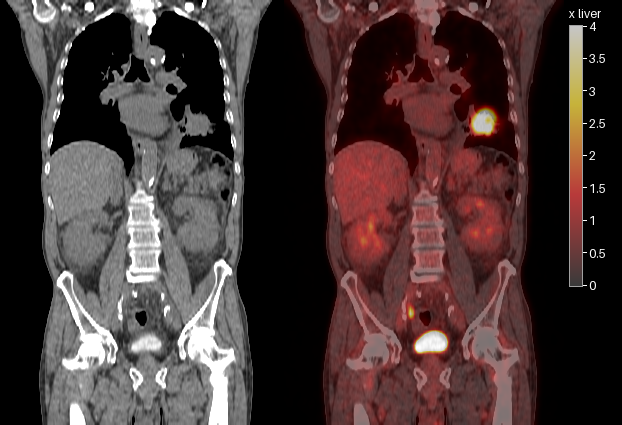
[18F]FDG PET/CT, coronal slice; CT on the left, PET fused with CT on the right.
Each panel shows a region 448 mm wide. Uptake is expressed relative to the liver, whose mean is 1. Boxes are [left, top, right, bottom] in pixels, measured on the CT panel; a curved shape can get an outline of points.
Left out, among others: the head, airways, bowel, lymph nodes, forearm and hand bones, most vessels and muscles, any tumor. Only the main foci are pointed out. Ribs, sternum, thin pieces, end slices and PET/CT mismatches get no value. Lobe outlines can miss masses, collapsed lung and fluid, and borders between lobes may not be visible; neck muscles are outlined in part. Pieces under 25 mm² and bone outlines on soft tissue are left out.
The plane lies in the middle of the trunk.
The left adrenal gland is at [162, 175, 172, 190]. Urinary bladder [131, 334, 158, 358]: peak above 4 times the liver's mean, the top of the scale. Left kidney, [172, 197, 217, 249], mean uptake 1.0 times the liver's. Right kidney [64, 209, 107, 261]: mean uptake 1.2 times the liver's. The liver is at [51, 141, 121, 224], here 1.0 times the whole liver's mean. Left lower lobe, [180, 78, 232, 158] and [172, 109, 183, 118] and [181, 128, 184, 130], mean uptake 0.3 times the liver's. The right lower lobe is at [51, 100, 133, 171], mean uptake 0.3 times the liver's. Right middle lobe at [69, 94, 110, 111] and [62, 100, 65, 108]. Left upper lobe, [151, 12, 222, 111], mean uptake 0.2 times the liver's. The right upper lobe is at [64, 16, 130, 99], mean uptake 0.2 times the liver's. The spleen is at [206, 169, 225, 186] and [194, 178, 201, 190]. Stomach, [166, 150, 197, 174], mean uptake 0.9 times the liver's. The left atrium is at [121, 94, 161, 130], mean uptake 0.7 times the liver's. Aorta [141, 141, 157, 183] and [148, 47, 163, 61]: mean uptake 0.7 times the liver's. Left iliac artery at [164, 306, 170, 321]. Right iliac artery: [117, 297, 121, 318]. Left iliac vein [168, 300, 180, 330] and [146, 281, 165, 293]: mean uptake 0.8 times the liver's. Right iliac vein [122, 281, 132, 296] and [111, 312, 119, 330]: mean uptake 0.9 times the liver's. The inferior vena cava is at [111, 172, 121, 205], mean uptake 0.9 times the liver's. Pulmonary artery [106, 84, 131, 99] and [157, 75, 184, 90]: mean uptake 0.7 times the liver's. The left gluteus medius is at [225, 278, 240, 343], mean uptake 0.4 times the liver's. Right gluteus medius, [45, 294, 62, 358], mean uptake 0.4 times the liver's. Left gluteus minimus, [216, 297, 229, 343], mean uptake 0.4 times the liver's. Right gluteus minimus, [62, 297, 74, 346], mean uptake 0.5 times the liver's. The left iliopsoas is at outline 159,212 161,212 172,240 182,256 191,296 194,296 196,287 204,280 207,272 213,272 214,275 214,286 211,293 206,297 190,321 183,321 179,309 166,286 161,233 163,222 159,218 and [207, 375, 210, 383], mean uptake 0.4 times the liver's. Right iliopsoas, outline 121,225 124,231 125,250 121,290 110,316 108,327 99,327 76,296 74,287 75,284 78,284 84,294 99,296 101,275 105,262 111,252 118,228 and [82, 375, 91, 393], mean uptake 0.4 times the liver's. Left ilium and acetabulum, outline 221,259 228,266 231,274 225,275 217,297 212,325 214,333 211,336 195,336 189,346 183,347 184,358 180,358 177,352 180,334 185,325 194,318 196,312 205,305 206,300 212,293 215,286 215,262 220,262, mean uptake 0.4 times the liver's. Left pubic bone at [155, 369, 166, 386]. The right ilium and acetabulum are at outline 62,272 69,272 72,275 72,290 80,305 88,312 88,315 91,316 99,328 104,328 113,337 117,356 115,361 108,361 107,353 103,352 100,346 95,346 94,343 84,343 81,340 80,328 73,318 62,287 57,286 57,278 60,277, mean uptake 0.5 times the liver's. Right pubic bone: [130, 369, 142, 390]. Left clavicle at [185, 3, 193, 11]. The right clavicle is at [85, 3, 93, 11]. The left femur is at [188, 334, 234, 424], mean uptake 0.2 times the liver's. Right femur, [62, 341, 105, 371] and [70, 400, 85, 424], mean uptake 0.3 times the liver's. Right humerus [32, 0, 54, 21]: mean uptake 0.3 times the liver's. The right scapula is at [62, 3, 69, 11]. The vertebrae (parts of 8 levels) are at [130, 0, 149, 2] and [133, 3, 152, 18] and [137, 19, 153, 24] and [130, 191, 151, 202] and [128, 203, 156, 224] and [129, 225, 160, 246] and [130, 250, 160, 271] and [127, 272, 153, 280], mean uptake 0.7 times the liver's. Right ribs at [95, 9, 110, 21] and [75, 28, 84, 33] and [65, 44, 71, 52] and [61, 59, 66, 68] and [57, 78, 62, 83] and [57, 94, 63, 102] and [54, 109, 58, 121] and [48, 134, 52, 146] and [45, 162, 48, 174] and [48, 197, 52, 208]. Left ribs: [154, 0, 160, 8] and [175, 9, 188, 18] and [199, 22, 209, 30] and [215, 41, 220, 46] and [219, 59, 225, 68] and [224, 78, 228, 86] and [224, 94, 228, 102] and [226, 112, 232, 121] and [231, 134, 235, 149] and [235, 162, 239, 174] and [232, 194, 236, 205].
Increased uptake in or close to the right kidney lies at [85, 225, 87, 227]; peak uptake 2.2 times the liver's mean.
Focal uptake in the chest, left of the midline, next to the left lower lobe, at [185, 106, 214, 133]: peak above 4 times the liver's mean, the top of the scale.
There is also increased uptake at [125, 306, 129, 318] (peak uptake 3.7 times the liver's mean), outside the named organs.